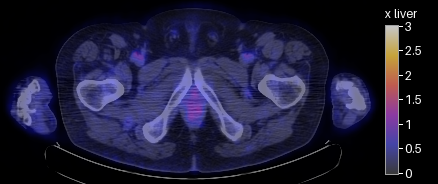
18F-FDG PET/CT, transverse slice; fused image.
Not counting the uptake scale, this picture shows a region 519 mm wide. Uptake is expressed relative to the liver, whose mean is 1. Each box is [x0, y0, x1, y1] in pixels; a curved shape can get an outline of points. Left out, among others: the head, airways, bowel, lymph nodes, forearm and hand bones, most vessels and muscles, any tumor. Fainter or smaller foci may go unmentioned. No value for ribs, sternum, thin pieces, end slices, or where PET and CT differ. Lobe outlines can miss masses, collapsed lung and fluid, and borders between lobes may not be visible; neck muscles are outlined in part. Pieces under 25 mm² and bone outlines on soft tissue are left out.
The slice passes through the pelvis.
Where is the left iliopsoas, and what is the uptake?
At [254, 63, 268, 77]; mean uptake 0.3 times the liver's.
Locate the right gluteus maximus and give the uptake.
Outline 86,113 114,123 136,142 149,145 171,144 173,151 163,157 149,157 98,140 87,131 84,121; mean uptake 0.3 times the liver's.
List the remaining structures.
Left gluteus maximus: outline 290,113 294,114 295,120 287,136 248,154 240,156 218,154 216,150 219,146 245,142 270,122; mean uptake 0.2 times the liver's
Right iliopsoas: [115, 63, 129, 79]; mean uptake 0.4 times the liver's
Right femur: [77, 78, 123, 110]; mean uptake 0.4 times the liver's
Left femur: [258, 74, 305, 108]; mean uptake 0.3 times the liver's
Left ischium and pubic bone: outline 196,68 199,68 204,81 213,91 223,110 241,125 242,132 237,139 232,140 222,131 220,119 196,86 194,80; mean uptake 0.4 times the liver's
Right ischium and pubic bone: outline 187,69 191,83 170,111 165,124 165,133 157,141 149,141 143,133 143,126 163,112; mean uptake 0.4 times the liver's